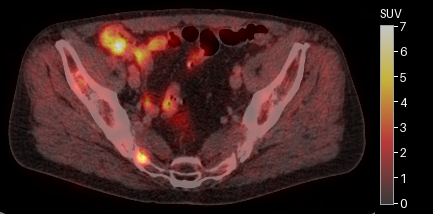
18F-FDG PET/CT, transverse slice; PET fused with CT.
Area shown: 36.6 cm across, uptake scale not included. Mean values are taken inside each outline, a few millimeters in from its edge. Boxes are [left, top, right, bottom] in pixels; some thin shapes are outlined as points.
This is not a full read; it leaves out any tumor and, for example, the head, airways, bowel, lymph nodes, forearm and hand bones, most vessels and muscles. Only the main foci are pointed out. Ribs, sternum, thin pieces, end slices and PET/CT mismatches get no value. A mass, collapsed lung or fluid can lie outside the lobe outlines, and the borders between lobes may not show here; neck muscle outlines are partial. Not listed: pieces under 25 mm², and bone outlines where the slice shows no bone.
The slice passes through the pelvis.
[{"structure": "left external iliac artery", "location": "[233, 66, 241, 72]"}, {"structure": "right external iliac artery", "location": "[128, 64, 135, 72]"}, {"structure": "left external iliac vein", "location": "[230, 73, 241, 88]"}, {"structure": "right external iliac vein", "location": "[128, 73, 140, 88]"}, {"structure": "left gluteus maximus", "location": "[234, 130, 338, 183]", "uptake": "mean SUV 0.6"}, {"structure": "right gluteus maximus", "location": "[33, 126, 141, 186]", "uptake": "mean SUV 0.6"}, {"structure": "left gluteus medius", "location": "[273, 56, 340, 140]", "uptake": "mean SUV 0.9"}, {"structure": "right gluteus medius", "location": "outline 33,55 43,59 44,72 55,97 95,130 98,138 82,137 37,120 28,75 28,61", "uptake": "mean SUV 0.9"}, {"structure": "left gluteus minimus", "location": "outline 314,50 326,55 318,69 315,85 300,105 284,117 282,110 301,86 308,55", "uptake": "mean SUV 1.1"}, {"structure": "right gluteus minimus", "location": "outline 45,47 55,50 63,77 83,102 87,117 79,114 54,88 45,60", "uptake": "mean SUV 1.1"}, {"structure": "left iliopsoas muscle", "location": "[242, 30, 303, 88]", "uptake": "mean SUV 0.9"}, {"structure": "right iliopsoas muscle", "location": "[65, 33, 124, 89]", "uptake": "mean SUV 1.0"}, {"structure": "left iliac bone", "location": "outline 295,43 308,45 299,87 270,130 253,141 250,154 241,160 238,151 248,139 249,129 245,121 252,98 280,73", "uptake": "mean SUV 1.3"}, {"structure": "right iliac bone", "location": "outline 59,40 72,46 92,80 115,92 118,105 127,118 133,149 130,157 120,153 69,87 62,55 56,47", "uptake": "mean SUV 1.5"}, {"structure": "sacrum", "location": "[134, 147, 236, 188]", "uptake": "mean SUV 0.8 outside the focus"}]
There is a focus of increased uptake at the edge of the sacrum (SUV up to 5.5 here), at [138, 153, 145, 161].
There is increased uptake outside the named organs at [103, 33, 126, 53] and [135, 50, 143, 60] (brightest of these: peak above the display maximum of SUV 7).